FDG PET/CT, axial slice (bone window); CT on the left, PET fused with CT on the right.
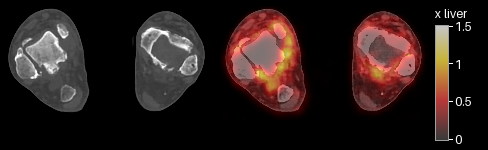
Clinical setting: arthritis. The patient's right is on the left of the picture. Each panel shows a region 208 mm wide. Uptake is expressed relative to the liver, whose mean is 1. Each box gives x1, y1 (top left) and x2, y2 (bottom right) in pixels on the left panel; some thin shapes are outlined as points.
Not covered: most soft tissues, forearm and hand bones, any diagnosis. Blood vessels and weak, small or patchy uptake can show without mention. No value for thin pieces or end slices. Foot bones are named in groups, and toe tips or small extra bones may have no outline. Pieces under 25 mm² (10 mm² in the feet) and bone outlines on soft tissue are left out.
The slice passes through the ankles or feet.
Anatomy and uptake:
Left fibula: x1=178 y1=52 x2=197 y2=74; mean uptake 0.3 times the liver's
Right fibula: x1=15 y1=48 x2=41 y2=77; mean uptake 0.1 times the liver's
Left tibia: x1=141 y1=26 x2=193 y2=71; mean uptake 0.2 times the liver's
Right tibia: x1=54 y1=23 x2=68 y2=42
Left tarsal bones: x1=154 y1=37 x2=185 y2=61
Right tarsal bones: x1=20 y1=26 x2=67 y2=74 and x1=62 y1=83 x2=76 y2=102; mean uptake 0.1 times the liver's
Focal uptake in the right ankle or foot, next to the right tarsal bones, at x1=60 y1=48 x2=75 y2=75: peak uptake 1.2 times the liver's mean. Focal uptake in the right ankle or foot, next to the right tarsal bones, at x1=39 y1=70 x2=57 y2=88: peak uptake 1.2 times the liver's mean. A focus of increased uptake lies in the right ankle or foot, next to the right tibia, at x1=69 y1=35 x2=74 y2=45; peak uptake 1.0 times the liver's mean. A blood vessel, other physiologic uptake, inflammation or a lesion can look like this.